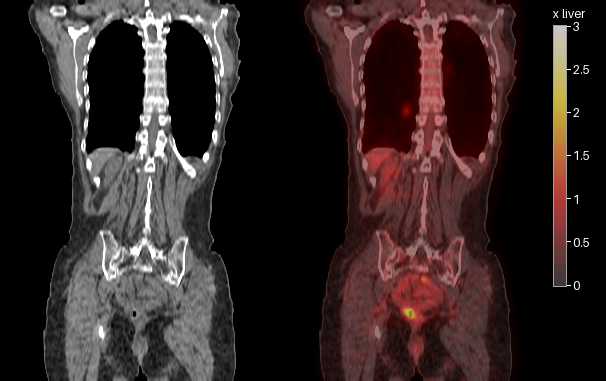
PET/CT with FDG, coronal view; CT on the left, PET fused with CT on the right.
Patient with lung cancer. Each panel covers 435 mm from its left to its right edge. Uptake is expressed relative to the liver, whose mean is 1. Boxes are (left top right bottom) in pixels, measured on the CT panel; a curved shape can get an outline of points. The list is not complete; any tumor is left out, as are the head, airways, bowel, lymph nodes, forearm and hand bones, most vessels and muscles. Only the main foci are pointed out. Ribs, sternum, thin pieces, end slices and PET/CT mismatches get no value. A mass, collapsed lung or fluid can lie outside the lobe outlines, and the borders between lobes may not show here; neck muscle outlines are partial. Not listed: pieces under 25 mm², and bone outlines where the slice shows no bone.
The plane lies in the back part of the trunk.
Anatomy and uptake:
Liver: (91 147 115 174); mean uptake on this slice 0.9 times the whole liver's mean
Left lower lobe: (167 56 215 155); mean uptake 0.3 times the liver's
Right lower lobe: (86 56 143 152); mean uptake 0.3 times the liver's
Left upper lobe: (166 22 212 65); mean uptake 0.2 times the liver's
Right upper lobe: (88 22 142 86); mean uptake 0.2 times the liver's
Left deep back muscles: (152 159 186 246) and (152 0 169 18); mean uptake 0.3 times the liver's
Right deep back muscles: (109 175 145 243) and (129 3 145 18); mean uptake 0.4 times the liver's
Left gluteus maximus: (166 262 213 377); mean uptake 0.3 times the liver's
Right gluteus maximus: (67 259 103 380); mean uptake 0.3 times the liver's
Left gluteus medius: (187 247 196 268)
Right gluteus medius: (88 234 102 268); mean uptake 0.3 times the liver's
Left ilium: (168 237 187 283); mean uptake 0.4 times the liver's
Right ilium: (99 231 119 280); mean uptake 0.5 times the liver's
Right ischium: (99 325 104 339)
Sacrum: outline 144,237 149,240 149,243 156,250 161,250 162,256 165,256 167,268 170,269 169,280 164,280 162,277 161,269 151,258 150,250 145,243 144,246 140,247 136,261 138,262 140,259 141,262 149,262 151,271 141,271 140,268 133,268 132,264 128,264 121,274 117,274 116,265 122,258 122,250 126,250 129,253 131,247 135,247 139,240 143,240; mean uptake 0.5 times the liver's
Left scapula: outline 222,9 226,9 226,15 220,19 215,28 215,40 221,53 223,66 222,74 220,74 219,50 214,43 214,28 212,27 211,22 218,21 and (198 19 205 27)
Right scapula: outline 69,25 70,25 70,27 71,28 77,28 77,30 78,31 79,30 79,28 87,28 87,30 85,31 85,33 80,33 79,34 79,36 77,37 77,40 76,41 75,46 74,47 74,58 76,62 76,65 77,66 77,90 78,91 79,96 81,97 81,99 82,100 82,102 80,102 79,103 79,105 78,100 76,96 76,87 75,86 75,59 74,58 74,44 72,40 72,37 70,36 70,34 69,33 and (51 9 65 18)
Vertebrae (parts of 16 levels): (145 0 148 5) and (146 9 153 18) and (132 12 169 24) and (143 25 148 43) and (156 25 161 43) and (146 44 164 58) and (146 59 164 71) and (146 72 164 83) and (145 84 166 99) and (144 100 165 111) and (143 116 150 124) and (159 116 164 124) and (141 131 147 143) and (155 131 166 155) and (136 147 145 158) and (162 153 166 161) and (145 156 154 171) and (148 178 150 193) and (146 194 149 211) and (145 209 148 221) and (143 222 150 233); mean uptake 0.8 times the liver's
Right ribs: (125 19 134 24) and (137 31 142 36) and (88 37 93 49) and (84 56 88 65) and (83 72 86 80) and (84 84 87 96) and (86 100 88 111) and (84 119 87 130) and (136 134 139 140) and (82 141 85 149) and (86 159 90 168) and (94 178 98 186)
Left ribs: (180 16 191 21) and (162 28 168 33) and (204 34 211 46) and (212 56 216 65) and (215 75 218 83) and (216 94 219 102) and (216 112 219 121) and (212 131 216 143) and outline 168,137 173,137 174,146 178,155 181,156 184,162 187,162 188,166 191,166 191,168 194,169 195,174 193,177 185,171 181,159 178,158 172,149 and (203 153 208 161)
There is increased uptake outside the named organs at (129 309 136 314) (peak uptake 2.6 times the liver's mean).